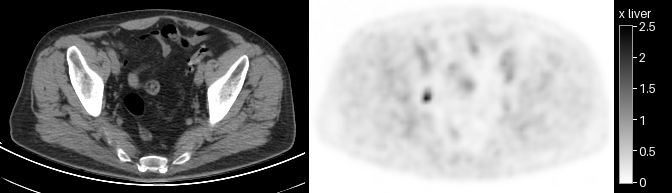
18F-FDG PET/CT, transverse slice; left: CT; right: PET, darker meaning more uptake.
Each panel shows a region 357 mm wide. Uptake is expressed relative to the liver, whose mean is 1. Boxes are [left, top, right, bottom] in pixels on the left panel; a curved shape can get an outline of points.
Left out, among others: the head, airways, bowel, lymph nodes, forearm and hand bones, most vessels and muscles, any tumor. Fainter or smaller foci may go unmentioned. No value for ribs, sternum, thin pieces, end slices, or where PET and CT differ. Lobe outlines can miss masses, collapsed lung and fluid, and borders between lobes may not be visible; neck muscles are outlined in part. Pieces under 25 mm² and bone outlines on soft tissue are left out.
Pelvic level.
| Structure | Location | Uptake |
|---|---|---|
| left external iliac artery | [198, 63, 203, 70] | - |
| right external iliac artery | [107, 49, 115, 58] | - |
| left external iliac vein | [194, 70, 202, 84] | - |
| right external iliac vein | [112, 57, 119, 74] | - |
| left gluteus maximus | outline 260,123 268,123 270,126 269,135 262,143 203,164 191,163 194,156 224,137 | mean uptake 0.3 times the liver's |
| right gluteus maximus | [36, 113, 118, 164] | mean uptake 0.3 times the liver's |
| left gluteus medius | outline 267,65 276,71 279,83 273,115 222,132 222,127 254,94 | mean uptake 0.3 times the liver's |
| right gluteus medius | [34, 60, 66, 117] and [77, 120, 85, 126] | mean uptake 0.4 times the liver's |
| left gluteus minimus | outline 256,61 263,64 258,80 240,108 231,113 231,107 245,86 250,69 | mean uptake 0.3 times the liver's |
| right gluteus minimus | outline 57,52 62,57 66,78 81,109 66,99 58,85 52,63 52,56 | mean uptake 0.4 times the liver's |
| left iliopsoas | [202, 43, 253, 82] | mean uptake 0.3 times the liver's |
| right iliopsoas | outline 69,37 78,38 107,56 109,68 104,76 99,76 90,67 76,47 63,45 62,42 | mean uptake 0.4 times the liver's |
| left ilium | [208, 56, 248, 123] | mean uptake 0.5 times the liver's |
| right ilium | [67, 46, 102, 116] | mean uptake 0.6 times the liver's |
| sacrum | [137, 156, 167, 172] and [173, 153, 189, 163] and [117, 149, 129, 160] | mean uptake 0.4 times the liver's |